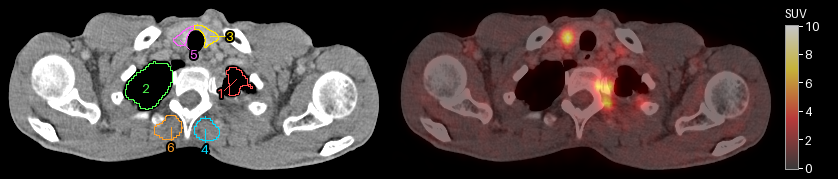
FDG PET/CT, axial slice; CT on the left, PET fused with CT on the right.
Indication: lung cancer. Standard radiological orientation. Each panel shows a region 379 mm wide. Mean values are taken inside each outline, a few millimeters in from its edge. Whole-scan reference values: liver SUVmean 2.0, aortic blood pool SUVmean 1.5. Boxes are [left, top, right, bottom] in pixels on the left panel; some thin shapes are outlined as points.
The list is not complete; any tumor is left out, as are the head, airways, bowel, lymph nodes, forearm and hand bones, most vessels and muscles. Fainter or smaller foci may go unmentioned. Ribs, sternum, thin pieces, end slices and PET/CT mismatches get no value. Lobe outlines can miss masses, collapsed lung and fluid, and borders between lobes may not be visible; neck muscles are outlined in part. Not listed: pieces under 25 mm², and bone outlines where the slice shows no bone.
Level of the thoracic inlet.
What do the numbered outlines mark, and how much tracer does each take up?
1: left upper lobe
2: right upper lobe, SUVmean 0.4, well below the liver
3: left thyroid lobe
4: left deep back muscles, SUVmean 0.9
5: right thyroid lobe, no mean, as the focus overlaps it
6: right deep back muscles, SUVmean 0.8
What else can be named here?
Left clavicle: [223, 28, 251, 53]; SUVmean 0.5
Right clavicle: [134, 26, 160, 50]; SUVmean 0.4
Left humerus: [311, 71, 356, 120]; SUVmean 0.4
Right humerus: [32, 54, 74, 103]; SUVmean 0.4
Left scapula: [283, 102, 331, 133] and [321, 136, 352, 155]; SUVmean 0.7
Right scapula: [49, 88, 99, 123] and [29, 118, 57, 141]; SUVmean 0.7
Vertebrae (parts of three levels): [182, 67, 208, 77] and outline 180,73 207,81 208,100 212,104 193,121 187,137 182,118 169,108 169,103 176,101 183,109 192,110 202,102 202,95 193,88 177,94 and [153, 115, 162, 123]; SUVmean 1.5
Right ribs: [122, 66, 135, 80] and [112, 93, 122, 103]
Left ribs: [249, 75, 262, 88] and [212, 81, 217, 93] and [249, 103, 265, 114]
Focal uptake at the edge of the right thyroid lobe, at [166, 27, 183, 48]: peak SUV 8.3 in this picture. A focus of increased uptake lies in the lower neck or upper chest, left of the midline, next to the spine, at [199, 69, 224, 112]; peak SUV 7.3 in this picture. There is a focus of increased uptake in the lower neck or upper chest, left of the midline, next to the left clavicle (peak SUV 3.1 in this picture), at [225, 48, 231, 54]. At the edge of a vertebra, degenerative change or muscle can take up FDG; infection, inflammation or a tumor can look the same.